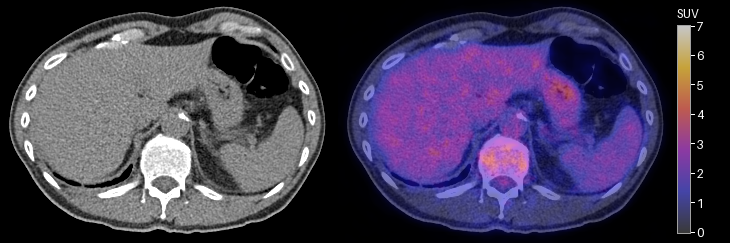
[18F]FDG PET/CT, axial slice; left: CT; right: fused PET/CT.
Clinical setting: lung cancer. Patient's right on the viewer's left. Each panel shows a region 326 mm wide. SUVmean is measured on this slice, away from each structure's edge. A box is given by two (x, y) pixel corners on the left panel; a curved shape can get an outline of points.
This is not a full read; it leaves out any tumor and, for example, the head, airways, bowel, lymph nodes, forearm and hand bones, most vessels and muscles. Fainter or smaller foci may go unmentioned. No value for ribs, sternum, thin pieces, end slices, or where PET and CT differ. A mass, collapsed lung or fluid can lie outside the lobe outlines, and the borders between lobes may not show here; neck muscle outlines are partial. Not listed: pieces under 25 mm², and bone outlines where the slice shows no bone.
Abdomen.
| Structure | Location | Uptake |
|---|---|---|
| left adrenal gland | (199, 127)-(211, 146) | - |
| liver | (32, 39)-(212, 180) | SUVmean about 2.5 |
| right lower lobe | (101, 168)-(129, 186) | - |
| spleen | (219, 107)-(303, 192) | SUVmean about 2.0 |
| stomach | (199, 68)-(243, 129) | SUVmean about 2.9 |
| aorta | (161, 111)-(189, 135) | SUVmean about 2.2 |
| inferior vena cava | (133, 111)-(151, 129) | SUVmean about 2.0 |
| left deep back muscles | (169, 194)-(246, 223) | SUVmean about 0.8 |
| right deep back muscles | (92, 196)-(158, 220) | SUVmean about 0.8 |
| vertebra | (141, 137)-(191, 218) | SUVmean about 3.0 outside the focus |
| right ribs | (46, 53)-(66, 67) and (26, 85)-(35, 98) and (21, 113)-(28, 126) and (24, 141)-(32, 160) and (44, 171)-(58, 187) and (98, 182)-(136, 197) | - |
| left ribs | (281, 54)-(292, 69) and (300, 81)-(308, 93) and (309, 110)-(314, 123) and (300, 147)-(308, 164) and (264, 182)-(282, 197) and (196, 185)-(222, 198) | - |
Focal uptake in the spine, at (148, 157)-(154, 162): peak SUV 4.2 in this picture.